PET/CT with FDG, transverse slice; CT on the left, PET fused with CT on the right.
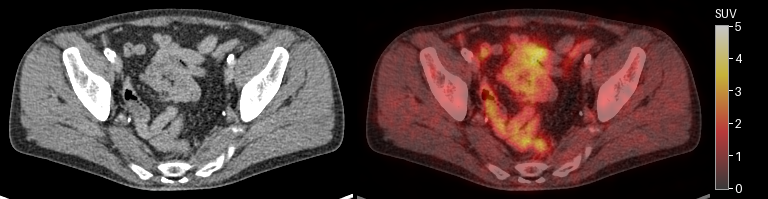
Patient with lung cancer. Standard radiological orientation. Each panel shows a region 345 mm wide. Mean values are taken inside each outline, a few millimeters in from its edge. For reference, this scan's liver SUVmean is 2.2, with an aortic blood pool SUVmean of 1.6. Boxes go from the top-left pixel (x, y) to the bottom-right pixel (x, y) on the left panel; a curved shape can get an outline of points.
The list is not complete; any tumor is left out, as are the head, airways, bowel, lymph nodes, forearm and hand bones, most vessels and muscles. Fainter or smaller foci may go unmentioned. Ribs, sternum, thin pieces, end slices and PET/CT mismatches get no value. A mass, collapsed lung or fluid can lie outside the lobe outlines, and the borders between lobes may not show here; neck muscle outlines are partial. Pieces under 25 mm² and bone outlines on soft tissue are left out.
The slice passes through the pelvis.
The left iliac artery is at (228, 55) to (234, 65). Right iliac artery: (104, 49) to (114, 58). Left iliac vein at (224, 64) to (233, 82). Right iliac vein: (112, 58) to (122, 71). Left gluteus maximus outline (323, 118) (328, 119) (330, 126) (324, 140) (269, 155) (233, 174) (220, 174) (249, 144) (263, 136): SUVmean 0.7. Right gluteus maximus outline (24, 115) (99, 141) (127, 164) (133, 177) (124, 177) (102, 163) (38, 143) (27, 134): SUVmean 0.7. The left gluteus medius is at outline (308, 50) (316, 52) (324, 66) (328, 87) (327, 115) (302, 125) (255, 132) (258, 124) (305, 86), SUVmean 0.9. Right gluteus medius, (21, 56) to (68, 122) and (83, 124) to (94, 132), SUVmean 0.9. Left gluteus minimus outline (297, 50) (305, 52) (299, 85) (276, 109) (268, 111) (272, 99) (285, 83) (292, 55): SUVmean 0.9. The right gluteus minimus is at outline (47, 49) (56, 52) (66, 85) (86, 112) (64, 102) (52, 88) (44, 63), SUVmean 0.8. The left iliopsoas is at (234, 32) to (288, 82), SUVmean 0.8. The right iliopsoas is at outline (63, 35) (79, 36) (90, 44) (107, 61) (110, 75) (104, 78) (95, 74) (76, 49) (60, 43) (58, 39), SUVmean 0.8. The left ilium is at (241, 48) to (289, 122), SUVmean 1.2. The right ilium is at (63, 48) to (109, 120), SUVmean 1.3. The sacrum is at (158, 163) to (191, 182) and (196, 158) to (223, 176) and (132, 164) to (151, 179), SUVmean 0.9.